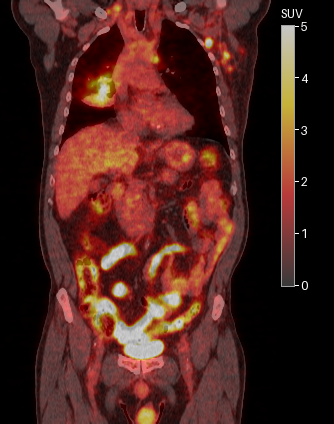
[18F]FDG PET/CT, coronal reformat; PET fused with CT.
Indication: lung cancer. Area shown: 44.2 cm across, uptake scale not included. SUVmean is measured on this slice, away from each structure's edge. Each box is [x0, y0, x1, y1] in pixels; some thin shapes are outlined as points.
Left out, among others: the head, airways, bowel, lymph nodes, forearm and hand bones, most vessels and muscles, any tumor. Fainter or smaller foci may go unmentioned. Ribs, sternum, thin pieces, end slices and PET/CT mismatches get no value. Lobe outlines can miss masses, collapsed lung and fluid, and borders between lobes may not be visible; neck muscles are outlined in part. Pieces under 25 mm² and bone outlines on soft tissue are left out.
The plane lies in the middle of the trunk.
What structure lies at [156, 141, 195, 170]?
Stomach, SUVmean about 2.0, similar to the liver.
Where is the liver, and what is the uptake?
At [54, 124, 138, 219] and [149, 143, 160, 147]; SUVmean about 2.2.
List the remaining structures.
Left atrium: [134, 103, 158, 119]
Right external iliac or femoral vein: [94, 341, 103, 369]
Right external iliac or femoral artery: [94, 336, 101, 344]
Right humerus: [44, 0, 67, 20]; SUVmean about 0.6
Aorta: [125, 49, 152, 82] and [145, 242, 147, 247]; SUVmean about 1.7, below the liver
Left pubic bone: [142, 356, 162, 372]; SUVmean about 1.7
Right atrium: [118, 109, 142, 130]; SUVmean about 1.5, below the liver
Urinary bladder: [123, 341, 162, 357]; peak over SUV 5, where the scale ends
Left external iliac or femoral vein: [176, 343, 186, 370]; SUVmean about 1.0, below the liver
Left humerus: [217, 0, 226, 7]
Right clavicle: [95, 8, 105, 18]; SUVmean about 0.5
Gallbladder: [88, 180, 99, 190]; SUVmean about 1.8, below the liver
Left ventricle: [151, 103, 184, 130]; SUVmean about 1.6, below the liver
Right ribs: [96, 26, 108, 35] and [82, 43, 88, 50] and [71, 58, 77, 65] and [68, 73, 72, 80] and [67, 92, 69, 100] and [64, 107, 67, 115] and [59, 126, 63, 134] and [54, 144, 57, 153] and [49, 176, 53, 185] and [48, 199, 50, 202]
Left ribs: [175, 23, 188, 29] and [197, 39, 203, 46] and [208, 53, 213, 59] and [213, 68, 217, 74] and [216, 86, 219, 95] and [220, 107, 224, 115] and [225, 126, 229, 134] and [230, 148, 233, 158] and [230, 182, 235, 192]
Portal and splenic vein: [128, 178, 144, 187] and [153, 176, 160, 181] and [110, 169, 114, 173]
Myocardium: outline 165,96 172,96 180,101 193,118 191,127 167,138 152,132 149,127 150,124 161,131 169,131 170,129 179,128 184,123 185,116 171,102 161,102 161,98; SUVmean about 1.0, below the liver
Right iliopsoas: [70, 313, 92, 369]; SUVmean about 0.8
Left upper lobe: [158, 21, 222, 130]; SUVmean about 0.4, well below the liver
Left external iliac or femoral artery: outline 180,338 184,338 186,344 188,345 188,354 191,366 190,372 187,370 187,355
Left iliopsoas: [190, 311, 207, 369]; SUVmean about 0.8
Right middle lobe: [72, 84, 91, 100]
Inferior vena cava: [120, 126, 138, 143]; SUVmean about 1.5, below the liver
Right lower lobe: [62, 99, 113, 142]; SUVmean about 0.4, well below the liver
Pulmonary artery: [135, 69, 158, 87]; SUVmean about 1.7, below the liver
Right upper lobe: [72, 26, 122, 87]; SUVmean about 0.7, well below the liver
Left clavicle: [175, 2, 185, 12]
Right femoral artery: [88, 368, 91, 374]
Right pubic bone: [118, 355, 138, 372]; SUVmean about 1.8
Left lower lobe: outline 209,126 224,131 227,151 225,144 219,140 208,138 207,136 198,136 197,134 187,134 187,131 208,128
Pancreas: [115, 186, 146, 220] and [161, 169, 177, 185]; SUVmean about 1.8, below the liver
Left ilium: [212, 296, 223, 318]; SUVmean about 1.2
Right ilium: [56, 289, 70, 322]; SUVmean about 1.4
On PET there is increased uptake at [114, 321, 162, 357], in or next to the urinary bladder (peak over SUV 5, where the scale ends).
There is a focus of increased uptake in the chest, left of the midline, next to a left rib (peak over SUV 5, where the scale ends), at [205, 38, 212, 48]. There is a focus of increased uptake in the chest, right of the midline, next to the right upper lobe (peak over SUV 5, where the scale ends), at [87, 73, 118, 104]. A focus of increased uptake lies in the chest, left of the midline, at [223, 53, 229, 59]; peak SUV 4.3 in this picture. A focus of increased uptake lies in the region below the hip bones, near the midline, at [142, 413, 150, 415]; peak SUV 4.3 in this picture. Focal uptake in the chest, left of the midline, next to the left upper lobe and the aorta, at [154, 56, 158, 61]: peak SUV 3.8 in this picture. A focus of increased uptake lies in the lower neck, right of the midline, at [115, 6, 119, 10]; peak SUV 3.7 in this picture.
There is also increased uptake at [101, 244, 133, 269], [92, 298, 115, 325], [150, 244, 180, 275], [161, 293, 179, 305] and [113, 283, 125, 295] (brightest of these: peak over SUV 5, where the scale ends), outside the named organs. Uptake is also increased at [138, 302, 163, 322] (peak over SUV 5, where the scale ends).